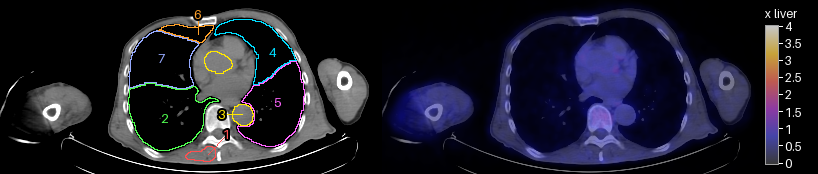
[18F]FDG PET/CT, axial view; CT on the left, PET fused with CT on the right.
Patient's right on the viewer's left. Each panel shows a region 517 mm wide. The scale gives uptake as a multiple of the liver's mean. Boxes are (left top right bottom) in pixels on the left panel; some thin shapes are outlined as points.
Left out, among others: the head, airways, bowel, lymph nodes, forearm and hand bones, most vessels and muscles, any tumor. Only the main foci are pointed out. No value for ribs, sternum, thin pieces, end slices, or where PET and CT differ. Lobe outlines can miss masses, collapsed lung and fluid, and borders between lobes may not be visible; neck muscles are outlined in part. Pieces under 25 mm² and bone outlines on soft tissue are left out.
The slice passes through the chest.
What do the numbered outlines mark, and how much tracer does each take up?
1: right deep back muscles, mean uptake 0.6 times the liver's
2: right lower lobe, mean uptake 0.2 times the liver's
3: aorta, mean uptake 0.7 times the liver's
4: left upper lobe, mean uptake 0.2 times the liver's
5: left lower lobe, mean uptake 0.2 times the liver's
6: right upper lobe
7: right middle lobe, mean uptake 0.2 times the liver's
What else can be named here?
Left atrium: (204 73 247 99); mean uptake 0.7 times the liver's
Right atrium: (191 47 206 80); mean uptake 0.7 times the liver's
Right ventricle: (222 36 244 56); mean uptake 0.7 times the liver's
Left deep back muscles: (222 145 257 159); mean uptake 0.4 times the liver's
Left humerus: (337 71 351 89); mean uptake 0.2 times the liver's
Right humerus: (43 103 60 120); mean uptake 0.6 times the liver's
Sternum: (196 16 216 25)
Vertebrae (parts of two levels): (206 105 229 131) and (202 135 241 148) and (217 152 219 159); mean uptake 0.9 times the liver's
Right ribs: (129 42 136 53) and (124 65 128 76) and (124 85 128 95) and (124 101 127 112) and (127 120 132 132) and (145 148 161 157)
Left ribs: (276 29 286 39) and (294 51 300 62) and (302 73 307 84) and (304 93 309 104) and (299 116 304 130) and (271 144 286 151)